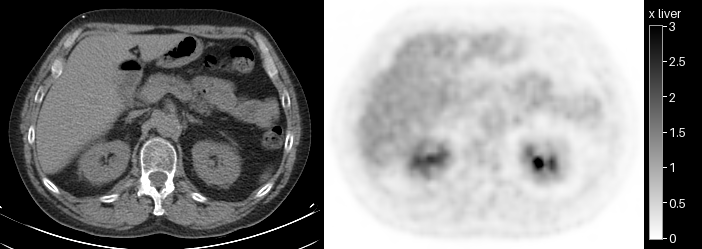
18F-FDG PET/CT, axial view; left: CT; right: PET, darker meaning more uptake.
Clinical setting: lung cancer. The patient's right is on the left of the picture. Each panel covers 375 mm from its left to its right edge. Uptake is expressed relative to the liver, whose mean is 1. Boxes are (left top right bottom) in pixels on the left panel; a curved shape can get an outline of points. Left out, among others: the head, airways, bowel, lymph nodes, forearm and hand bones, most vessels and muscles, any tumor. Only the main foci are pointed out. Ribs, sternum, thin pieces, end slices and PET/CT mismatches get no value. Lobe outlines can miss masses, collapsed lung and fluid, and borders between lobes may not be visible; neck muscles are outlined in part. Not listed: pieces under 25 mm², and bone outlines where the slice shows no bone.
The slice passes through the abdomen.
Structures:
Left adrenal gland: (187 113 201 123)
Right adrenal gland: (126 119 131 122)
Left kidney: (192 141 239 184); mean uptake 1.3 times the liver's
Right kidney: (79 140 129 182); mean uptake 1.4 times the liver's
Liver: (37 32 184 173); mean uptake on this slice 1.0 times the whole liver's mean
Pancreas: (138 72 195 102) and (197 105 205 112); mean uptake 0.6 times the liver's
Spleen: (261 173 268 180)
Stomach: (157 35 202 67); mean uptake 0.6 times the liver's
Aorta: (156 113 180 136); mean uptake 0.8 times the liver's
Inferior vena cava: (128 110 142 118)
Portal and splenic vein: (147 86 184 102)
Left deep back muscles: (166 193 231 225); mean uptake 0.3 times the liver's
Right deep back muscles: (81 196 149 225); mean uptake 0.4 times the liver's
Vertebrae (parts of two levels): (138 138 176 195) and (145 187 170 214); mean uptake 0.6 times the liver's
Right ribs: (35 88 42 101) and (28 127 33 142) and (43 179 57 192) and (100 195 116 201)
Left ribs: (282 92 289 106) and (285 135 292 149) and (257 184 271 196) and (192 194 205 201)
On PET there is increased uptake at (208 157 220 170) and (225 159 230 168), in or next to the left kidney (highest among them: peak above 3 times the liver's mean, the top of the scale). Increased uptake in or close to the right kidney lies at (91 156 115 164); peak uptake 2.4 times the liver's mean.